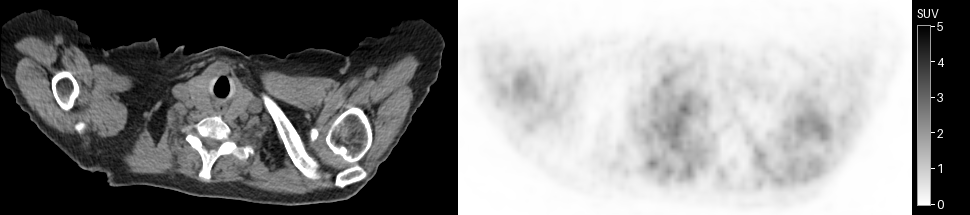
18F-FDG PET/CT, transverse slice; left: CT; right: PET, darker meaning more uptake.
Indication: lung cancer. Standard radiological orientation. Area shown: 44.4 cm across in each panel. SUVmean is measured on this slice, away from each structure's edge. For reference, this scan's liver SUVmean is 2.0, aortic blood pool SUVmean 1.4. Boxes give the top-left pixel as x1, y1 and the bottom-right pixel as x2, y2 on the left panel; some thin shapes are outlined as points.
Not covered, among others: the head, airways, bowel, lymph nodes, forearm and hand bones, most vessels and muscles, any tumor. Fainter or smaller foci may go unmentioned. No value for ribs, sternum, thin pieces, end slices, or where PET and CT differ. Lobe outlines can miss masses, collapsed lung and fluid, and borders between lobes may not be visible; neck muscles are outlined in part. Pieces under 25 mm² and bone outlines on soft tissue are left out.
Level of the thoracic inlet.
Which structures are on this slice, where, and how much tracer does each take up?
The left thyroid lobe is at x1=230 y1=90 x2=246 y2=112. The right thyroid lobe is at x1=192 y1=81 x2=207 y2=103, SUVmean about 1.4, below the liver. Left deep back muscles, x1=214 y1=157 x2=240 y2=179, SUVmean about 1.5. Right deep back muscles, x1=175 y1=146 x2=199 y2=170, SUVmean about 1.1. The left clavicle is at outline 264,96 279,108 306,151 317,162 317,177 306,175 293,161, SUVmean about 1.1. Left humerus, x1=326 y1=107 x2=371 y2=163, SUVmean about 1.5. Right humerus, x1=52 y1=71 x2=78 y2=110, SUVmean about 1.6. Left scapula, x1=336 y1=163 x2=364 y2=186 and x1=311 y1=130 x2=317 y2=140, SUVmean about 1.4. Right scapula at x1=75 y1=123 x2=83 y2=131. Vertebrae (parts of two levels), x1=194 y1=117 x2=230 y2=137 and outline 188,135 199,141 200,147 208,152 216,152 220,148 231,149 230,153 220,154 213,161 210,177 200,176 203,158 186,139 and x1=221 y1=143 x2=248 y2=157, SUVmean about 2.1.